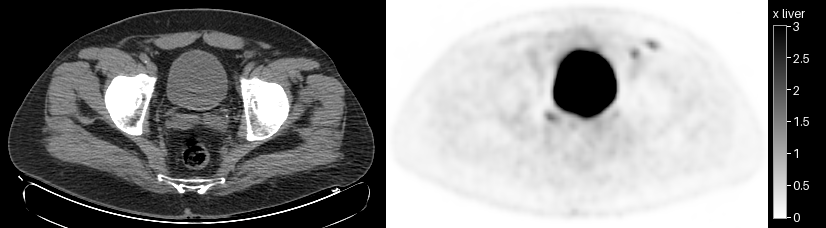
18F-FDG PET/CT, axial view; left: CT; right: PET, darker meaning more uptake.
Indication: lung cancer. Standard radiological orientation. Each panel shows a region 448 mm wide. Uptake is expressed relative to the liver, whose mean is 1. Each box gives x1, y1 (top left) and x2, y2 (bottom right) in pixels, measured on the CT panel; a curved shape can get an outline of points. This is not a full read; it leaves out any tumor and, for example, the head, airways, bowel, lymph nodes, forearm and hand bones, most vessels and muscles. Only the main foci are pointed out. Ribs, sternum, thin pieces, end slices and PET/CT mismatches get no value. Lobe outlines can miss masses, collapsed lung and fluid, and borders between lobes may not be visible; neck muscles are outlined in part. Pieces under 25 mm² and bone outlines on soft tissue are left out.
Pelvis.
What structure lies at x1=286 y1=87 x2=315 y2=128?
Left gluteus minimus, mean uptake 0.4 times the liver's.
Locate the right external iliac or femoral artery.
At x1=139 y1=54 x2=148 y2=62.
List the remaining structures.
Left femur: x1=264 y1=95 x2=275 y2=109
Right gluteus medius: x1=48 y1=75 x2=85 y2=128; mean uptake 0.3 times the liver's
Left iliopsoas: x1=253 y1=60 x2=302 y2=80; mean uptake 0.3 times the liver's
Right iliopsoas: x1=98 y1=49 x2=143 y2=74; mean uptake 0.3 times the liver's
Left external iliac or femoral vein: x1=241 y1=70 x2=248 y2=77
Left gluteus maximus: x1=228 y1=132 x2=338 y2=191; mean uptake 0.2 times the liver's
Right external iliac or femoral vein: x1=146 y1=61 x2=156 y2=75
Right gluteus maximus: outline 54,119 133,155 151,172 156,187 144,188 105,170 56,154 47,141 47,131; mean uptake 0.3 times the liver's
Left ilium and acetabulum: x1=241 y1=79 x2=288 y2=140; mean uptake 0.2 times the liver's
Urinary bladder: x1=167 y1=50 x2=226 y2=108; peak above 3 times the liver's mean, the top of the scale
Sacrum: x1=158 y1=175 x2=224 y2=193
Left external iliac or femoral artery: x1=245 y1=63 x2=254 y2=71
Right ilium and acetabulum: x1=106 y1=74 x2=154 y2=135; mean uptake 0.4 times the liver's
Right gluteus minimus: x1=82 y1=81 x2=110 y2=122; mean uptake 0.3 times the liver's
Left gluteus medius: x1=300 y1=94 x2=340 y2=139; mean uptake 0.3 times the liver's